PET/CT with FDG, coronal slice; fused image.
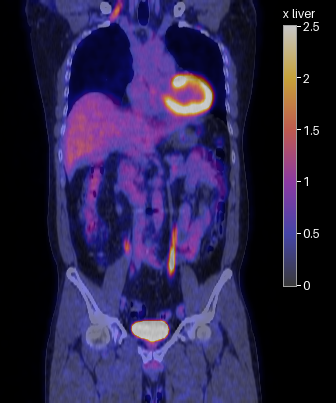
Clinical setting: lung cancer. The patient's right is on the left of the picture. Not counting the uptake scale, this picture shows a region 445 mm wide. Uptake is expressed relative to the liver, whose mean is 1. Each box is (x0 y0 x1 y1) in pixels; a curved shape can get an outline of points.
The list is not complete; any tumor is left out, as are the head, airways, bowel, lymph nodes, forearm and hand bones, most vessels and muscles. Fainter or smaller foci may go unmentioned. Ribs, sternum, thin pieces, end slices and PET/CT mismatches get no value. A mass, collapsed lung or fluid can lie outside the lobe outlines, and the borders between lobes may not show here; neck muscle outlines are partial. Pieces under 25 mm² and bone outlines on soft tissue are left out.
The plane lies in the middle of the trunk.
[{"structure": "urinary bladder", "location": "(131 325 167 340)", "uptake": "peak above 2.5 times the liver's mean, the top of the scale"}, {"structure": "liver", "location": "(62 94 181 180)", "uptake": "mean uptake on this slice 1.0 times the whole liver's mean"}, {"structure": "left lower lobe", "location": "(214 109 222 118)"}, {"structure": "right lower lobe", "location": "outline 74,84 77,84 78,87 97,87 97,90 87,90 86,93 82,93 81,96 78,96 71,103 68,111 69,87 73,87"}, {"structure": "right middle lobe", "location": "(70 72 132 102)", "uptake": "mean uptake 0.3 times the liver's"}, {"structure": "left upper lobe", "location": "(166 28 225 118)", "uptake": "mean uptake 0.2 times the liver's"}, {"structure": "right upper lobe", "location": "(71 25 131 77)", "uptake": "mean uptake 0.2 times the liver's"}, {"structure": "pancreas", "location": "(167 156 183 168) and (129 169 141 180) and (142 162 144 168)", "uptake": "mean uptake 0.6 times the liver's"}, {"structure": "stomach", "location": "(169 128 197 149)", "uptake": "mean uptake 0.4 times the liver's"}, {"structure": "left thyroid lobe", "location": "(151 0 153 5)"}, {"structure": "right thyroid lobe", "location": "(135 0 138 5)"}, {"structure": "myocardium", "location": "outline 175,78 194,78 195,81 201,81 202,84 208,87 211,94 210,108 199,121 171,121 170,118 166,118 164,115 161,97 169,103 177,116 198,116 206,102 201,86 197,86 196,83 183,83 182,86 172,86 172,81", "uptake": "mean uptake 2.0 times the liver's"}, {"structure": "right atrium", "location": "(126 78 158 118)", "uptake": "mean uptake 0.7 times the liver's"}, {"structure": "left ventricle", "location": "(161 84 205 115)", "uptake": "mean uptake 1.6 times the liver's"}, {"structure": "right ventricle", "location": "(156 103 165 118)"}, {"structure": "aorta", "location": "(141 41 164 90) and (152 187 163 230)", "uptake": "mean uptake 0.7 times the liver's"}, {"structure": "left iliac artery", "location": "(153 262 160 268)"}, {"structure": "left external iliac artery", "location": "(178 303 182 308)"}, {"structure": "right iliac artery", "location": "(136 262 139 268) and (121 297 124 302)"}, {"structure": "left common iliac vein", "location": "(142 253 155 265)"}, {"structure": "left external iliac vein", "location": "(176 309 183 318)"}, {"structure": "right common iliac vein", "location": "(132 250 141 265)"}, {"structure": "right iliac vein", "location": "(120 303 124 308)"}, {"structure": "inferior vena cava", "location": "(129 194 144 249)"}, {"structure": "portal and splenic vein", "location": "(122 147 147 161)"}, {"structure": "pulmonary artery", "location": "(158 56 174 74)", "uptake": "mean uptake 0.7 times the liver's"}, {"structure": "left gluteus medius", "location": "(224 297 238 318)"}, {"structure": "right gluteus medius", "location": "(56 291 72 330)", "uptake": "mean uptake 0.3 times the liver's"}, {"structure": "left gluteus minimus", "location": "(217 284 231 327)", "uptake": "mean uptake 0.3 times the liver's"}, {"structure": "right gluteus minimus", "location": "(70 284 84 321)", "uptake": "mean uptake 0.3 times the liver's"}, {"structure": "left iliopsoas", "location": "(181 269 219 315) and (205 334 221 361)", "uptake": "mean uptake 0.3 times the liver's"}, {"structure": "right iliopsoas", "location": "(82 253 127 315) and (84 350 97 368)", "uptake": "mean uptake 0.3 times the liver's"}, {"structure": "left ilium, acetabulum and pubic bone", "location": "outline 225,269 229,269 231,274 222,284 221,290 218,291 212,318 209,321 200,322 193,340 175,340 174,343 167,347 160,361 156,361 153,353 171,340 179,325 189,316 201,315 201,312 208,305 213,291 216,290", "uptake": "mean uptake 0.4 times the liver's"}, {"structure": "right hip bone around the acetabulum", "location": "outline 68,269 75,269 81,283 86,287 91,299 94,300 102,315 117,319 127,334 125,340 122,340 121,343 114,343 114,337 111,336 109,330 105,330 104,327 98,327 97,324 93,324 90,321 87,303 81,291 78,290 77,284 67,277", "uptake": "mean uptake 0.4 times the liver's"}, {"structure": "right pubic body", "location": "(138 347 151 361)"}, {"structure": "left clavicle", "location": "(174 3 184 15)"}, {"structure": "right clavicle", "location": "(100 3 110 15)"}, {"structure": "left femur", "location": "(197 325 210 340)"}, {"structure": "right femur", "location": "(86 325 110 349)", "uptake": "mean uptake 0.2 times the liver's"}, {"structure": "right ribs", "location": "(98 22 108 27) and (82 31 89 36) and (71 44 75 52) and (67 59 71 65) and (65 72 69 80) and (65 87 67 96) and (63 106 66 115) and (61 125 64 133) and (59 150 61 161)"}, {"structure": "left ribs", "location": "(178 22 189 27) and (201 28 208 36) and (219 44 223 49) and (222 56 226 61) and (224 69 227 77) and (225 84 229 93) and (225 103 229 111) and (227 125 232 133) and (232 153 234 161)"}]
Focal uptake in the lower neck or upper chest, right of the midline, at (114 6 119 15): peak uptake 1.7 times the liver's mean.
There is increased uptake outside the named organs at (169 247 174 271) (peak above 2.5 times the liver's mean, the top of the scale).